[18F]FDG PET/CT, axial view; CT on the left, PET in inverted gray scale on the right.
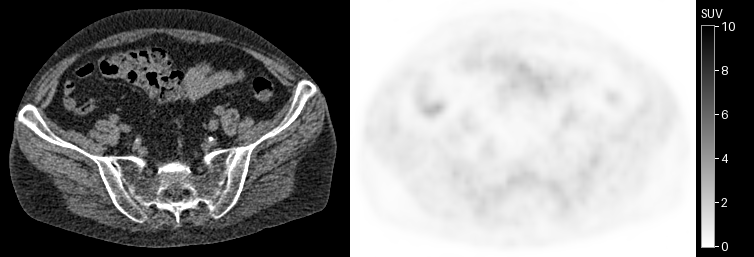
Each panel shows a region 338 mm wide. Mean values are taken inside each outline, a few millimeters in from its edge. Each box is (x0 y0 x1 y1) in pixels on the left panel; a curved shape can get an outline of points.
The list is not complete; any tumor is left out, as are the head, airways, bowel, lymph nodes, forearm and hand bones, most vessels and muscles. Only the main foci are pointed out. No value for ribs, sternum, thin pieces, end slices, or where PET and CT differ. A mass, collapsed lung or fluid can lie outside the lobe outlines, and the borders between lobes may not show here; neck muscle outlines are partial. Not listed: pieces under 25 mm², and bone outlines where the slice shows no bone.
The slice passes through the pelvis.
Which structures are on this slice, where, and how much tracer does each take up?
Anatomy and uptake:
Left iliac artery: (214 106 222 114)
Right iliac artery: (109 115 118 122)
Left iliac vein: (209 119 218 131)
Right iliac vein: (119 124 130 131)
Left deep back muscles: (185 210 208 228); SUVmean about 0.5
Right deep back muscles: (148 212 171 229); SUVmean about 0.8
Left gluteus maximus: outline 291,161 296,161 296,174 287,194 244,219 228,219 257,184; SUVmean about 0.7
Right gluteus maximus: outline 55,180 67,181 92,200 110,207 124,218 127,225 106,225 69,208 55,188; SUVmean about 0.7
Left gluteus medius: outline 314,104 321,109 321,126 315,137 249,182 249,169 259,152 295,129 306,110; SUVmean about 0.9
Right gluteus medius: outline 25,135 36,139 49,152 87,167 98,176 104,192 92,194 64,175 49,174 38,168 23,151 22,136; SUVmean about 0.8
Left gluteus minimus: (271 123 296 142)
Right gluteus minimus: (35 138 81 159)
Left iliopsoas: outline 291,93 290,109 281,122 248,142 239,142 237,135 226,131 220,123 222,109 236,110 240,118 252,121 268,118; SUVmean about 0.8
Right iliopsoas: (51 119 118 154); SUVmean about 0.8
Left ilium: outline 302,79 310,81 315,92 290,125 251,150 238,199 224,214 214,217 211,207 219,202 226,189 229,164 234,159 232,152 237,147 253,143 282,122 291,109 297,84; SUVmean about 1.2
Right ilium: outline 26,104 36,107 55,135 94,155 111,156 111,165 118,172 122,188 138,207 136,211 141,222 132,220 115,206 99,166 90,157 76,149 49,142 18,120 18,113; SUVmean about 1.1
Sacrum: (112 149 231 222); SUVmean about 1.3